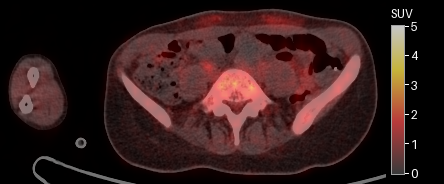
18F-FDG PET/CT, axial view; PET fused with CT.
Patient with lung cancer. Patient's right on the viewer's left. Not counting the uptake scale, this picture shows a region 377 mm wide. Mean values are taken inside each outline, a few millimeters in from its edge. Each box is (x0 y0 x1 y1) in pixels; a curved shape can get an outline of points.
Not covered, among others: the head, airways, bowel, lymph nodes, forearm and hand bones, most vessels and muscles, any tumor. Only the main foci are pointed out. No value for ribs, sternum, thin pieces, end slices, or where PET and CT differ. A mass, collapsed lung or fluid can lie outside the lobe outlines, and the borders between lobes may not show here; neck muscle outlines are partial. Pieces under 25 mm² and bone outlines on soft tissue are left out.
Level of the iliac crests.
Anatomy and uptake:
- Left iliac vein: (238 62 260 79)
- Right iliac vein: (208 67 217 78)
- Left deep back muscles: (242 120 286 153); SUVmean 0.6
- Right deep back muscles: (178 117 232 152); SUVmean 0.5
- Left gluteus medius: (322 105 331 115)
- Left psoas: (256 60 295 95); SUVmean 0.8
- Right psoas: (178 65 212 98); SUVmean 0.7
- Left ilium: outline 355,53 361,65 354,80 319,110 305,131 295,134 292,124 297,113 340,77; SUVmean 1.3
- Right ilium: outline 120,72 167,113 169,127 134,100 125,88; SUVmean 0.9
- Vertebra: (200 70 270 144); SUVmean 1.8